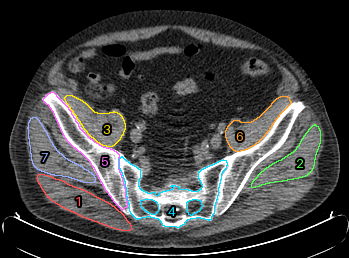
CT, axial slice, soft-tissue window.
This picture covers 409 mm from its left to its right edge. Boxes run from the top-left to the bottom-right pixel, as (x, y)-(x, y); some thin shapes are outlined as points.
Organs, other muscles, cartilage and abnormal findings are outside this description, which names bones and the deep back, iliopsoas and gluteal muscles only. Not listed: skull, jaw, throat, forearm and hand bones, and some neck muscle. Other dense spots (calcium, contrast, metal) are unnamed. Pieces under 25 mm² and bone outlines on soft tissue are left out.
The slice passes through the pelvis.
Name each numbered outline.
1: right gluteus maximus
2: left gluteus medius
3: right iliopsoas
4: sacrum
5: right ilium
6: left iliopsoas
7: right gluteus medius
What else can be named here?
Left ilium: outline (297, 102) (303, 108) (297, 114) (283, 143) (254, 167) (230, 205) (222, 213) (216, 214) (221, 180) (228, 167) (227, 158) (260, 142) (285, 109)
Left deep back muscles: (190, 222)-(200, 228)
Right deep back muscles: (143, 218)-(160, 227)
Left gluteus maximus: (217, 182)-(307, 229)
Left gluteus minimus: outline (303, 111) (309, 114) (310, 122) (292, 148) (278, 159) (262, 164) (285, 141) (297, 116)
Right gluteus minimus: outline (41, 108) (48, 111) (61, 133) (85, 162) (76, 160) (59, 147) (41, 119)